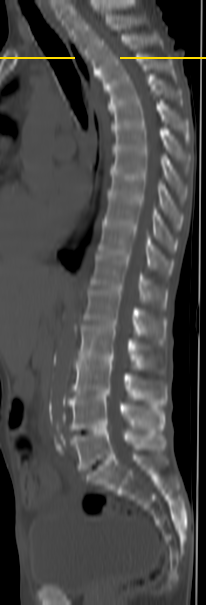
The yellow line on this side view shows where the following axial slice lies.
The line runs through the body of T3.
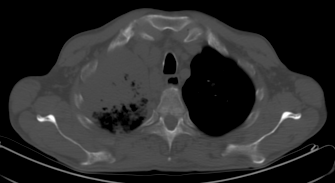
CT, axial slice, bone window.
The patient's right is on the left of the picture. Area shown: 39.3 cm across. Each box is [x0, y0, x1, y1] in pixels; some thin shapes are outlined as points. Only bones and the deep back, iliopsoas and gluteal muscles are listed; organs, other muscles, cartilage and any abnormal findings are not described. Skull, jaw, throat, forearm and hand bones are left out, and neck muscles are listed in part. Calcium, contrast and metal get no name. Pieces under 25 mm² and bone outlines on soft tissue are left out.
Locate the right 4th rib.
At [141, 109, 157, 126] and [79, 117, 91, 128].
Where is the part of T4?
Outline 160,117 170,131 181,117 183,123 195,134 179,133 169,145 162,135 145,133 143,130 155,124.
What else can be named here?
Right 1st rib: [108, 32, 128, 51]
Left clavicle: [184, 26, 202, 41]
Left 4th rib: [246, 112, 257, 126] and [185, 114, 192, 126]
Right scapula: outline 48,114 55,117 63,134 86,150 106,151 114,159 82,163 86,154 77,144 63,136 53,123 37,119 38,115
Right deep back muscles: [137, 135, 166, 157]
Sternum: [142, 14, 192, 31]
Left 3rd rib: [256, 89, 262, 99]
Left deep back muscles: [174, 135, 197, 153]
Right clavicle: [138, 30, 152, 39]
Right 3rd rib: [75, 94, 82, 107]
T3 vertebra: [157, 88, 183, 113]
Left 2nd rib: [240, 62, 254, 75]
Left scapula: outline 284,111 299,113 300,117 285,119 260,142 258,150 264,158 262,162 254,162 242,150 225,153 228,144 248,144 270,132
Right 2nd rib: [81, 63, 95, 80]
Left 1st rib: [207, 33, 227, 54]